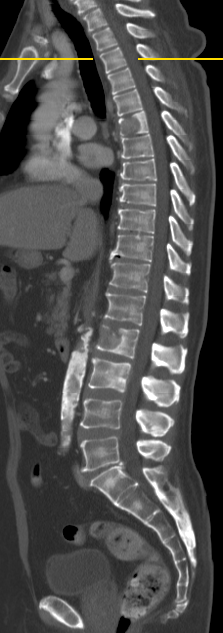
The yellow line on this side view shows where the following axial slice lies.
The line runs through the body of T3.
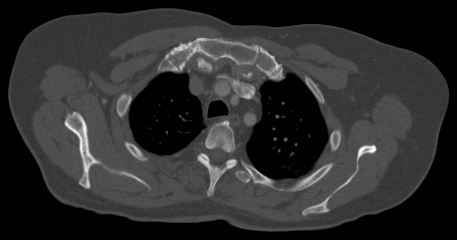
CT, axial slice, bone window.
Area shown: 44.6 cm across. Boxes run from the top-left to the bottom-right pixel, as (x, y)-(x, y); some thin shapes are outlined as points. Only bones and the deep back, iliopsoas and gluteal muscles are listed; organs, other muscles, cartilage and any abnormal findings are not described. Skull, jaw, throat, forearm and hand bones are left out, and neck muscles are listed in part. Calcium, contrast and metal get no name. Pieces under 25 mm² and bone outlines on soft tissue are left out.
| Structure | Location |
|---|---|
| T3 | (204, 122)-(234, 151) and outline (198, 155) (202, 155) (206, 160) (208, 158) (209, 164) (218, 168) (236, 163) (220, 175) (214, 185) (213, 194) (209, 196) (207, 194) (210, 185) (209, 169) (200, 162) |
| part of T4 | (237, 171)-(249, 182) and (226, 158)-(236, 164) |
| left rib 1 | (264, 54)-(282, 73) |
| left rib 2 | (306, 78)-(323, 104) |
| left rib 3 | (331, 131)-(339, 150) |
| left rib 4 | outline (241, 161) (273, 180) (274, 187) (281, 189) (291, 188) (323, 166) (331, 165) (313, 184) (299, 190) (290, 191) (278, 190) (269, 185) (255, 182) |
| right rib 1 | (158, 43)-(188, 71) |
| right rib 2 | (117, 95)-(131, 117) |
| right rib 3 | (126, 143)-(148, 161) |
| sternum | (201, 38)-(257, 65) |
| left clavicle | (243, 73)-(250, 76) |
| right clavicle | (197, 58)-(212, 71) |
| left scapula | outline (367, 144) (374, 145) (375, 151) (364, 154) (359, 159) (354, 176) (327, 201) (328, 210) (304, 214) (302, 212) (305, 208) (320, 203) (349, 178) (355, 171) (359, 148) |
| right scapula | outline (74, 111) (86, 123) (92, 154) (116, 171) (133, 172) (141, 181) (122, 174) (113, 175) (96, 165) (90, 170) (90, 187) (79, 183) (82, 164) (78, 138) (64, 125) (66, 116) |
| left paraspinal muscles | (218, 174)-(249, 199) |
| right paraspinal muscles | (174, 165)-(206, 193) |